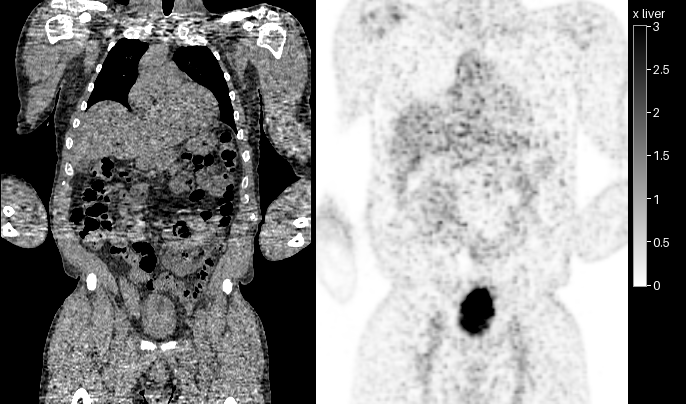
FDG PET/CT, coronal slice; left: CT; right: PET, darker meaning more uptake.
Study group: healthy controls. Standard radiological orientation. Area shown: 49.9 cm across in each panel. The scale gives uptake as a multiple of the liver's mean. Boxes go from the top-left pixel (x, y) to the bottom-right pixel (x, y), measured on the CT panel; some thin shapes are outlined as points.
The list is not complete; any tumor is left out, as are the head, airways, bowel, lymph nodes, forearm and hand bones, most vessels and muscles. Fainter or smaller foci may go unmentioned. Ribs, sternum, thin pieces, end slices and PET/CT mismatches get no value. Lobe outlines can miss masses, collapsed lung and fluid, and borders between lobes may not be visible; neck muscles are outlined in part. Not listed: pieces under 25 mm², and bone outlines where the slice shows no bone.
The plane lies in the front part of the trunk.
| Structure | Location | Uptake |
|---|---|---|
| urinary bladder | (143, 304) to (173, 337) | peak above 3 times the liver's mean, the top of the scale |
| gallbladder | (76, 160) to (90, 173) | mean uptake 0.6 times the liver's |
| liver | (71, 102) to (188, 166) | here 1.0 times the whole liver's mean |
| right middle lobe | (87, 78) to (134, 110) | mean uptake 0.2 times the liver's |
| left upper lobe | outline (193, 47) (206, 48) (216, 60) (228, 89) (235, 129) (222, 122) (219, 102) (211, 91) (192, 80) (175, 65) (173, 60) (175, 53) (180, 48) | mean uptake 0.2 times the liver's |
| right upper lobe | (98, 40) to (146, 80) | mean uptake 0.2 times the liver's |
| pancreas | (156, 158) to (174, 172) | - |
| stomach | (185, 133) to (216, 156) and (135, 151) to (176, 170) | mean uptake 1.0 times the liver's |
| left thyroid lobe | (172, 0) to (182, 15) | mean uptake 0.5 times the liver's |
| right thyroid lobe | (152, 0) to (161, 14) | mean uptake 0.5 times the liver's |
| myocardium | outline (185, 82) (196, 82) (203, 85) (212, 92) (217, 101) (217, 116) (213, 123) (206, 128) (193, 128) (189, 125) (183, 125) (172, 118) (169, 113) (167, 98) (176, 85) (181, 85) | mean uptake 0.6 times the liver's |
| right atrium | (127, 78) to (151, 109) | mean uptake 0.9 times the liver's |
| left ventricle | (177, 88) to (211, 123) | mean uptake 0.7 times the liver's |
| right ventricle | (145, 98) to (180, 125) | mean uptake 1.0 times the liver's |
| aorta | (140, 45) to (167, 96) | mean uptake 0.9 times the liver's |
| left external iliac or femoral artery | (197, 316) to (205, 331) | - |
| right external iliac or femoral artery | (115, 310) to (123, 325) | - |
| left external iliac or femoral vein | (193, 323) to (201, 347) | mean uptake 0.7 times the liver's |
| right external iliac or femoral vein | (116, 321) to (128, 342) | mean uptake 1.1 times the liver's |
| pulmonary artery | (161, 61) to (179, 84) | mean uptake 0.8 times the liver's |
| left iliopsoas | (207, 294) to (221, 346) | mean uptake 0.3 times the liver's |
| right iliopsoas | (93, 291) to (115, 355) | mean uptake 0.3 times the liver's |
| left ilium | (222, 278) to (231, 295) | - |
| left pubic bone near the pubic tubercle | (161, 341) to (175, 352) | - |
| right ilium | (86, 272) to (95, 289) | - |
| right pubic bone near the pubic tubercle | (141, 340) to (154, 350) | - |
| left clavicle | (221, 12) to (249, 22) and (177, 25) to (188, 39) and (253, 7) to (264, 19) | mean uptake 0.3 times the liver's |
| right clavicle | (67, 0) to (105, 12) and (144, 25) to (151, 33) | mean uptake 0.6 times the liver's |
| left femur | (223, 397) to (235, 403) | - |
| right femur | (71, 388) to (90, 403) | mean uptake 0.3 times the liver's |
| left humerus | (257, 22) to (285, 59) | mean uptake 0.5 times the liver's |
| right humerus | (45, 12) to (72, 43) | mean uptake 0.6 times the liver's |
| left scapula | (266, 10) to (277, 21) and (244, 20) to (252, 31) | mean uptake 0.4 times the liver's |
| right scapula | (51, 0) to (69, 14) and (79, 10) to (89, 22) | mean uptake 0.6 times the liver's |
| right ribs | (122, 28) to (138, 37) and (108, 42) to (114, 50) and (96, 64) to (100, 71) and (88, 82) to (93, 90) and (80, 101) to (85, 109) and (73, 119) to (78, 126) and (66, 138) to (71, 147) and (65, 162) to (71, 173) | - |
| left ribs | (190, 35) to (206, 44) and (214, 51) to (218, 59) and (224, 72) to (229, 80) and (229, 91) to (234, 99) and (233, 111) to (237, 119) and (237, 129) to (242, 138) and (243, 151) to (248, 160) and (242, 176) to (246, 186) and (244, 195) to (248, 201) | - |
Increased uptake in or close to the urinary bladder lies at (143, 287) to (178, 334); peak above 3 times the liver's mean, the top of the scale. The bladder's uptake reaches beyond its CT outline.